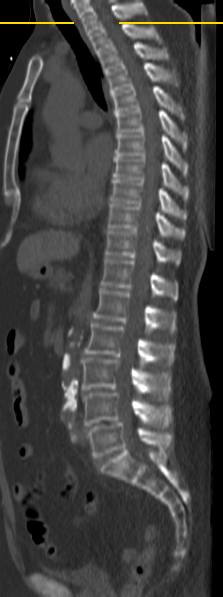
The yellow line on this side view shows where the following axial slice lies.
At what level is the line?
Level: T1.
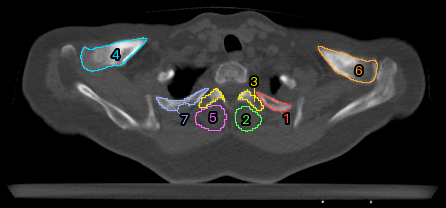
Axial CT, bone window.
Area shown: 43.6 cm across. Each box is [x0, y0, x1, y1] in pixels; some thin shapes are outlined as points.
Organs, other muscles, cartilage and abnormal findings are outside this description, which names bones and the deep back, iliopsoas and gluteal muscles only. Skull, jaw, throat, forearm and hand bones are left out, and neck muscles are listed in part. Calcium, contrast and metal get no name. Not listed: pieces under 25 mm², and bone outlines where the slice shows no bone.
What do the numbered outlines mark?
1: left rib 2
2: left paraspinal muscles
3: T2
4: right clavicle
5: right paraspinal muscles
6: left clavicle
7: right rib 2
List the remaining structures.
T1: [215, 62, 246, 82]
Left rib 1: [279, 75, 295, 88]
Right rib 1: [158, 69, 174, 82]
Left scapula: outline 384,60 395,65 391,94 379,103 329,122 340,110 375,87 378,64 and [296, 108, 301, 123]
Right scapula: outline 76,82 88,86 140,123 148,117 150,105 157,126 122,127 98,102 78,92 and [60, 45, 79, 62]